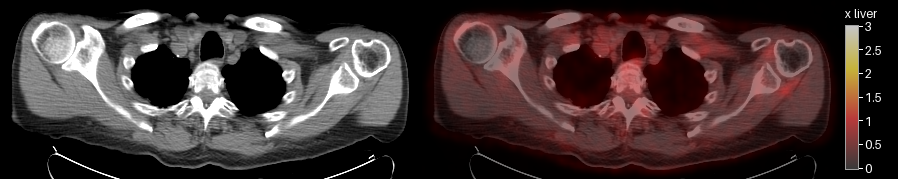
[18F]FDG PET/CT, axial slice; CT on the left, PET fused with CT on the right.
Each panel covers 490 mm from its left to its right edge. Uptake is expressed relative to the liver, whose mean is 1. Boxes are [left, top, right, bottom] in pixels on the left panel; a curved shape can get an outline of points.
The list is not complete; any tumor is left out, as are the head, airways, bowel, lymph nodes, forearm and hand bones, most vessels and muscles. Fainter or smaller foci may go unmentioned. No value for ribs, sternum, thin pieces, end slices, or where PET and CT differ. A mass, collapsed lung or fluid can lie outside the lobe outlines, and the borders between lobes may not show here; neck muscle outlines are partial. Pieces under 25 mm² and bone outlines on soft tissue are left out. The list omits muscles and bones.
Lower neck and top of the chest.
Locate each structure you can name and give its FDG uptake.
Outlined structures:
- Upper lobe of the left lung: [223, 50, 284, 115]; about 0.2 x liver
- Upper lobe of the right lung: [132, 46, 190, 106]; about 0.2 x liver
- Left lobe of the thyroid: [215, 28, 232, 43]
- Right lobe of the thyroid: [191, 27, 208, 43]